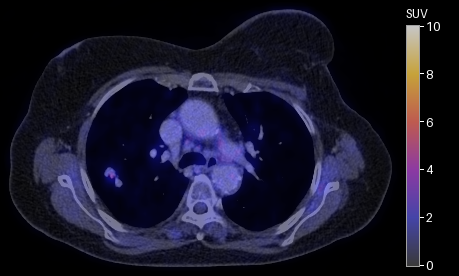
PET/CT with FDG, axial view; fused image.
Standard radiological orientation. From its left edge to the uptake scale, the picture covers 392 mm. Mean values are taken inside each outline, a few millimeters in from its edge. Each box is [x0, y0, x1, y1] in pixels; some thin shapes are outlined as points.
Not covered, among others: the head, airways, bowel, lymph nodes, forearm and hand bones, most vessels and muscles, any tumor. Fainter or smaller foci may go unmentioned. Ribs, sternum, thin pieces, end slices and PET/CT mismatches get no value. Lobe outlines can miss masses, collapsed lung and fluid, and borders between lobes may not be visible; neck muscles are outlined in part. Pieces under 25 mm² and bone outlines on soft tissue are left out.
Thoracic level.
On this slice:
- Left lower lobe: [223, 188, 294, 230]; SUVmean 0.4
- Right lower lobe: [109, 179, 186, 227]; SUVmean 0.5
- Left upper lobe: [224, 93, 312, 204]; SUVmean 0.5
- Right upper lobe: [87, 80, 185, 204]; SUVmean 0.5
- Aorta: [179, 100, 217, 138] and [212, 165, 240, 193]; SUVmean 1.8
- Pulmonary artery: [223, 142, 237, 158]
- Left deep back muscles: [206, 224, 228, 239]; SUVmean 1.0
- Right deep back muscles: [167, 224, 195, 238]; SUVmean 1.1
- Left scapula: outline 330,182 337,182 338,187 328,192 320,208 300,224 292,241 283,244 297,224 319,206 325,187
- Right scapula: outline 61,175 69,177 77,199 93,217 100,220 111,232 113,239 104,235 102,225 89,216 76,201 72,191 59,182 58,178
- Sternum: [188, 73, 217, 91]
- Vertebrae (parts of two levels): [178, 176, 228, 227] and [196, 233, 202, 238]; SUVmean 1.4
- Right ribs: [92, 79, 131, 118] and [81, 170, 94, 201] and [99, 211, 125, 230]
- Left ribs: [252, 87, 260, 90] and [295, 105, 314, 133] and [310, 162, 320, 195] and [217, 200, 220, 208] and [275, 210, 303, 233]